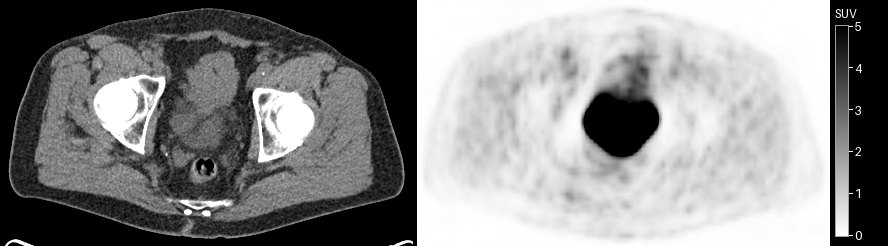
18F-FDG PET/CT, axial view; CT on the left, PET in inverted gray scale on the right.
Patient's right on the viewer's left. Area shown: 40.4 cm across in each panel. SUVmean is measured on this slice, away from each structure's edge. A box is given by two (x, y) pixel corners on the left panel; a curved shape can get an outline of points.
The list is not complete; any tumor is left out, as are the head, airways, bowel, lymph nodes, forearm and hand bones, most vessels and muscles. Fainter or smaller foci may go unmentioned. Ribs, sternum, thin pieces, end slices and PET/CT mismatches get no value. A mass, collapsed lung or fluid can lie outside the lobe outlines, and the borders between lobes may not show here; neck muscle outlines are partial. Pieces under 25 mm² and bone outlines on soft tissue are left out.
Pelvic level.
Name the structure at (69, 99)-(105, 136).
Right gluteus minimus, mean SUV 1.0.
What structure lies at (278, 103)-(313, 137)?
Left femur, mean SUV 0.4.
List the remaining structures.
Left iliopsoas muscle: (266, 59)-(325, 88); mean SUV 0.9
Left gluteus medius: (312, 92)-(365, 167); mean SUV 1.0
Right external iliac or femoral vein: (152, 59)-(164, 71)
Right gluteus maximus: (40, 137)-(168, 212); mean SUV 0.7
Right pelvic bone around the acetabulum: (106, 74)-(165, 153); mean SUV 0.8
Bladder: (171, 112)-(203, 145); peak above the display maximum of SUV 5
Left gluteus minimus: outline (329, 88) (337, 91) (333, 128) (316, 150) (302, 155) (322, 122) (325, 92); mean SUV 1.0
Right gluteus medius: (44, 74)-(80, 145); mean SUV 0.9
Right femur: (94, 81)-(136, 122); mean SUV 0.5
Left gluteus maximus: (225, 154)-(368, 218); mean SUV 0.7
Left external iliac or femoral artery: (258, 62)-(273, 75)
Right iliopsoas muscle: (100, 42)-(145, 73); mean SUV 0.8
Right external iliac or femoral artery: (143, 49)-(153, 61)
Left iliac bone and acetabulum: (252, 88)-(305, 161); mean SUV 0.6
Sacrum: (180, 200)-(230, 215)
Left external iliac or femoral vein: (248, 71)-(262, 87)
Increased uptake in or close to the bladder lies at (166, 92)-(241, 156); peak above the display maximum of SUV 5.